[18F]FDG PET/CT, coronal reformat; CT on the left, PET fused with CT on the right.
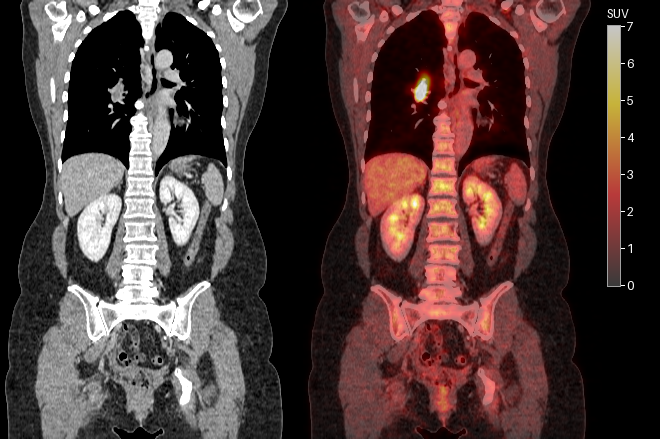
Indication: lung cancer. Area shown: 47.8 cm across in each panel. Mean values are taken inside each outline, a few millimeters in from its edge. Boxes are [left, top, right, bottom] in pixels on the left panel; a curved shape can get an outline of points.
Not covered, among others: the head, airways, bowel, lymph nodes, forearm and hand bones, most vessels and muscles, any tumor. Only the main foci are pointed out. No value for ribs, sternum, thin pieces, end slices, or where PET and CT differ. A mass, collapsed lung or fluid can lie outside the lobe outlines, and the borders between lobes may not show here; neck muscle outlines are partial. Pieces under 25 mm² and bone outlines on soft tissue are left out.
The plane lies in the middle of the trunk.
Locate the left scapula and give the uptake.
At [227, 9, 243, 31] and [212, 4, 220, 16]; SUVmean 2.0.
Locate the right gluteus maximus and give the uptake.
At [38, 325, 87, 438]; SUVmean 0.8.
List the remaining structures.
Left humerus: [232, 0, 261, 22]; SUVmean 0.8
Left upper lobe: [154, 13, 222, 104]; SUVmean 0.5
Right lower lobe: [62, 73, 139, 166]; SUVmean 0.6
Aorta: [153, 107, 169, 155] and [156, 51, 172, 70]; SUVmean 1.9
Left gluteus maximus: [198, 326, 242, 438]; SUVmean 0.9
Right ribs: [130, 6, 136, 12] and [104, 11, 116, 20] and [84, 28, 89, 33] and [74, 39, 80, 46] and [69, 53, 73, 61] and [64, 73, 69, 82] and [62, 92, 67, 102] and [63, 111, 67, 121] and [62, 131, 64, 140] and [58, 158, 61, 168] and [59, 193, 61, 202]
Left kidney: [159, 174, 199, 245]; SUVmean 3.1
Right upper lobe: [69, 11, 142, 85]; SUVmean 0.5
Vertebrae (parts of 14 levels): [139, 0, 163, 7] and [137, 8, 156, 20] and [140, 21, 153, 35] and [143, 36, 150, 42] and [135, 105, 142, 110] and [131, 113, 146, 119] and [130, 122, 150, 136] and [129, 139, 150, 153] and [128, 158, 152, 173] and [125, 176, 153, 194] and [123, 199, 153, 217] and [123, 221, 155, 241] and [125, 244, 156, 264] and [121, 265, 152, 284] and [115, 285, 158, 303]; SUVmean 3.1
Right clavicle: [89, 6, 98, 14]
Right adrenal gland: [115, 180, 122, 188]
Liver: [62, 154, 123, 215]; SUVmean 3.0
Right gluteus medius: [60, 291, 86, 346]; SUVmean 1.0
Right ilium: outline 69,285 77,285 88,295 96,296 94,305 105,330 105,335 101,335 95,340 88,337 87,315 84,304 78,295 68,290; SUVmean 2.4
Right scapula: [46, 11, 70, 42] and [76, 9, 84, 22] and [50, 79, 54, 102]; SUVmean 1.6
Spleen: [201, 163, 223, 205] and [172, 156, 197, 164]; SUVmean 2.0
Left gluteus medius: [192, 289, 216, 352]; SUVmean 1.1
Left psoas: [154, 206, 169, 273]; SUVmean 1.0
Pulmonary artery: [166, 69, 179, 82]; SUVmean 1.8
Left clavicle: [198, 0, 208, 8]
Right humerus: [45, 0, 66, 18]; SUVmean 0.6
Right kidney: [76, 193, 120, 260]; SUVmean 3.2
Left ilium: outline 201,281 207,281 209,284 195,296 190,306 187,337 179,339 177,335 170,335 175,311 179,305 177,298 185,296; SUVmean 2.5
Right psoas: [107, 219, 122, 277]; SUVmean 1.1
Left ribs: [186, 17, 195, 23] and [207, 32, 214, 37] and [215, 45, 220, 52] and [220, 58, 224, 68] and [222, 77, 226, 87] and [223, 96, 227, 106] and [221, 116, 224, 127] and [224, 139, 227, 149] and [227, 167, 230, 177] and [222, 199, 226, 209]
Sacrum: [98, 300, 175, 333]; SUVmean 2.2
Left lower lobe: [156, 96, 226, 173] and [170, 109, 172, 119]; SUVmean 0.5
Stomach: [170, 161, 185, 170]
Left hip bone: [174, 368, 190, 404]; SUVmean 2.1
Increased uptake in or close to the left kidney lies at [176, 218, 182, 226], [180, 193, 188, 200] and [182, 204, 187, 215]; highest among them: peak SUV 5.6 in this picture. Increased uptake in or close to the right kidney lies at [87, 214, 94, 222], [87, 227, 100, 239] and [108, 197, 114, 207]; brightest of these: peak above SUV 7, the top of the scale.
There is a focus of increased uptake in the right lung field, in or next to the right lower lobe (peak above SUV 7, the top of the scale), at [111, 75, 126, 100].